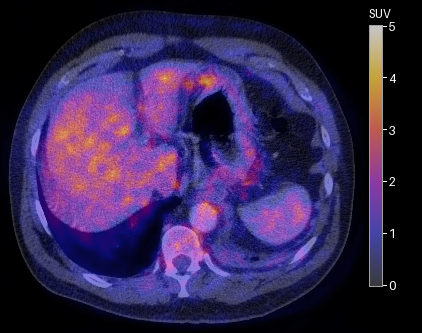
PET/CT with FDG, axial slice; fused image.
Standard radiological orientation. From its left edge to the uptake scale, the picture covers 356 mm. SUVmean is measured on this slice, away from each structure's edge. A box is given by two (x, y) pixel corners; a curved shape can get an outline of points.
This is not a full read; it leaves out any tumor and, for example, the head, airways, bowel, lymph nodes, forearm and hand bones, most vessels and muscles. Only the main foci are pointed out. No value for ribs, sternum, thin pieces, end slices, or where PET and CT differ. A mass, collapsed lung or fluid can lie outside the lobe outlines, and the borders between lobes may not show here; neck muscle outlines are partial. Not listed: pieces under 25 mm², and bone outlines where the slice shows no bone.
Level of the lung bases and upper abdomen.
Structures:
Liver: (46, 59)-(205, 229) and (49, 199)-(65, 217); SUVmean 2.2
Right lower lobe: outline (38, 188) (41, 188) (45, 204) (54, 218) (80, 235) (95, 234) (96, 239) (106, 239) (105, 243) (99, 239) (96, 244) (97, 248) (104, 245) (103, 250) (110, 249) (111, 243) (117, 250) (132, 245) (152, 215) (172, 198) (176, 198) (176, 203) (162, 219) (150, 263) (125, 277) (114, 276) (94, 272) (66, 254) (49, 226); SUVmean 0.5
Spleen: (242, 182)-(310, 243); SUVmean 1.6
Stomach: (191, 70)-(254, 187); SUVmean 0.8
Aorta: (189, 202)-(216, 232); SUVmean 2.0
Inferior vena cava: (146, 170)-(165, 186); SUVmean 2.0
Portal and splenic vein: (143, 131)-(148, 141)
Left deep back muscles: (189, 275)-(251, 300); SUVmean 0.7
Right deep back muscles: (117, 278)-(178, 301); SUVmean 1.0
Vertebrae (parts of two levels): (162, 225)-(202, 272) and (166, 273)-(188, 297); SUVmean 2.0
Right ribs: (32, 130)-(39, 154) and (35, 201)-(50, 235) and (85, 275)-(111, 286)
Left ribs: (322, 127)-(328, 146) and (325, 175)-(331, 194) and (291, 238)-(315, 263) and (202, 255)-(226, 275)